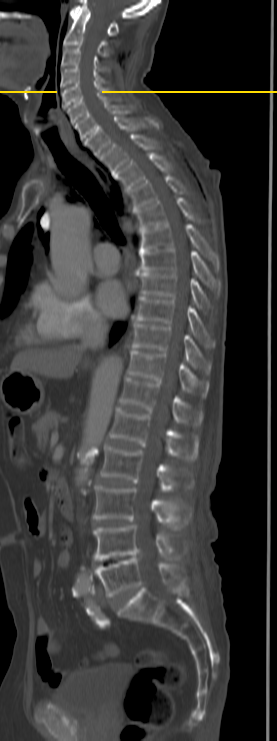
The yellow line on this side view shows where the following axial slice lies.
The slice is at C5.
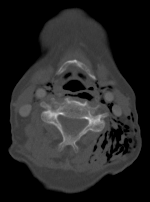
CT, axial slice, bone window.
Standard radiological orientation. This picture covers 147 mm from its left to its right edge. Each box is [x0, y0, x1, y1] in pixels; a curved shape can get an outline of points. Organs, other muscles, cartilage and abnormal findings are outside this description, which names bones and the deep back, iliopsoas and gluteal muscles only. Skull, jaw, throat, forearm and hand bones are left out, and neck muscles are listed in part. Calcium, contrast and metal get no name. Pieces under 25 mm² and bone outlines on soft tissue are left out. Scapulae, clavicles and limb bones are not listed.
C5 vertebra at outline 64,98 81,103 86,101 90,108 95,108 89,112 92,115 106,112 102,118 105,123 102,130 86,131 75,141 77,151 69,144 60,150 58,146 63,140 60,129 41,119 41,114 47,110 41,105 43,101 55,111 60,105 53,101 62,103.